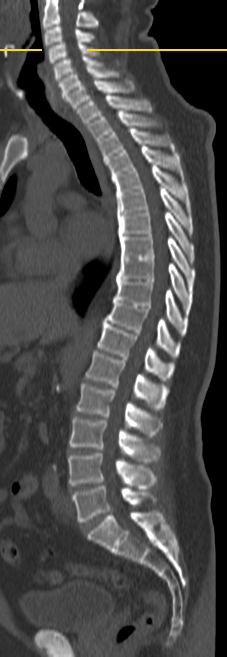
The yellow line on this side view shows where the following axial slice lies.
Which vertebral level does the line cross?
Level: C4.
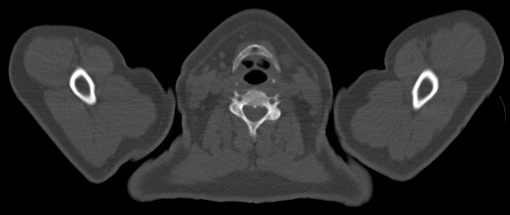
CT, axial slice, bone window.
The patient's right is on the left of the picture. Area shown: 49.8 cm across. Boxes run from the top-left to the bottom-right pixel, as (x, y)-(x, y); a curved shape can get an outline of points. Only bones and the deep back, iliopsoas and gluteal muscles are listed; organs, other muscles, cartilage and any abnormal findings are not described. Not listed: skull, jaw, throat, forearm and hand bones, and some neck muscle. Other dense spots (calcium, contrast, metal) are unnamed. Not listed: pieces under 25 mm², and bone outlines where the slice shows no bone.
[{"structure": "C4 vertebra", "location": "(230, 90)-(280, 139)"}, {"structure": "left humerus", "location": "(411, 68)-(438, 110)"}, {"structure": "right humerus", "location": "(69, 67)-(95, 105)"}]